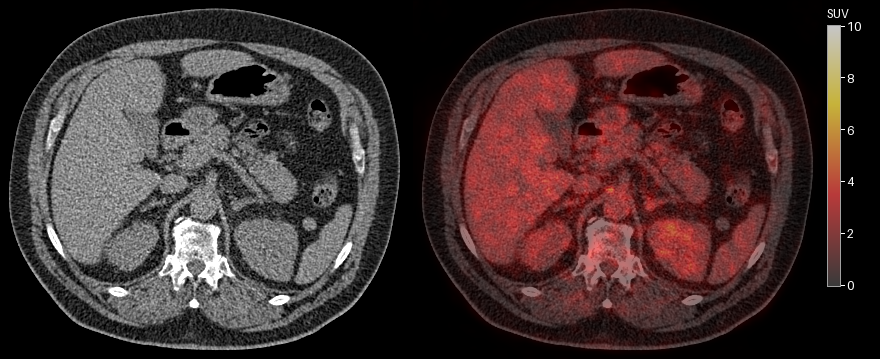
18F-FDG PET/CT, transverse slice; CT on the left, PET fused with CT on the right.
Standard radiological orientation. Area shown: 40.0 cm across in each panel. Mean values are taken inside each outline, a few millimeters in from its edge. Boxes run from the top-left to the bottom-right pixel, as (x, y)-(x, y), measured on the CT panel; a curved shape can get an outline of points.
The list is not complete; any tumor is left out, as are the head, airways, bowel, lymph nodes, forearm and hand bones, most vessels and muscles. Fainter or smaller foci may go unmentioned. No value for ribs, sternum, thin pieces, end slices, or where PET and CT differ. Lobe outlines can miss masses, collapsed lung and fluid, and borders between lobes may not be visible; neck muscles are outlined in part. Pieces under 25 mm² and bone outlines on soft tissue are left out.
Abdominal level.
| Structure | Location | Uptake |
|---|---|---|
| left adrenal gland | (231, 196)-(261, 211) | - |
| right adrenal gland | (143, 198)-(166, 209) | - |
| gallbladder | (126, 110)-(158, 151) | SUVmean about 1.2 |
| left kidney | (234, 218)-(298, 280) | SUVmean about 3.0 |
| right kidney | (105, 221)-(158, 269) | SUVmean about 2.4 |
| liver | (51, 59)-(164, 263) and (182, 49)-(252, 75) | SUVmean about 2.6 |
| pancreas | (242, 146)-(296, 202) and (182, 124)-(229, 154) | SUVmean about 2.0 |
| spleen | (296, 206)-(352, 283) | SUVmean about 2.0 |
| stomach | (207, 62)-(289, 105) and (179, 106)-(216, 134) | SUVmean about 1.1 |
| aorta | (190, 193)-(216, 218) | SUVmean about 2.6 |
| inferior vena cava | (159, 173)-(187, 192) | SUVmean about 2.4 |
| portal and splenic vein | outline (211, 150) (229, 153) (246, 170) (259, 191) (245, 185) (221, 158) (211, 157) (196, 168) (179, 165) (187, 153) (209, 153) | SUVmean about 2.2 |
| left deep back muscles | (202, 283)-(269, 326) | SUVmean about 1.0 |
| right deep back muscles | (117, 281)-(187, 322) | SUVmean about 1.2 |
| vertebrae (parts of two levels) | (171, 219)-(221, 289) and (190, 300)-(198, 306) | SUVmean about 2.1 |
| right ribs | (45, 121)-(58, 145) and (46, 224)-(62, 254) and (159, 256)-(173, 275) and (108, 287)-(125, 295) | - |
| left ribs | (336, 241)-(352, 266) and (219, 257)-(233, 276) and (270, 295)-(289, 303) | - |
Increased uptake in or close to the left kidney lies at (252, 224)-(263, 235); peak SUV 4.8 in this picture.